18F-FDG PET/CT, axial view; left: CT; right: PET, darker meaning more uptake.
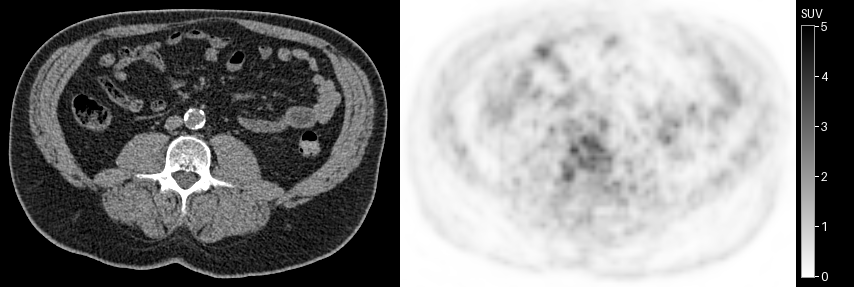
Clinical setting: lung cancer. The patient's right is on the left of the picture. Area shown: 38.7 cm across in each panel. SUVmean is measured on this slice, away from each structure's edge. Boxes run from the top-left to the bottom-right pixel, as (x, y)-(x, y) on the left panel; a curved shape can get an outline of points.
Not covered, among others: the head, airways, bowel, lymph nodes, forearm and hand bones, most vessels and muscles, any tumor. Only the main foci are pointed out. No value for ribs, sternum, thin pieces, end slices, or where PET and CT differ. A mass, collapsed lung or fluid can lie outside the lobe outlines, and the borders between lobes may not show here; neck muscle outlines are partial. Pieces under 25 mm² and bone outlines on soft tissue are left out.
The slice passes through the abdomen.
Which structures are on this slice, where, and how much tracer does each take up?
[{"structure": "aorta", "location": "(185, 108)-(205, 129)", "uptake": "mean SUV 1.5"}, {"structure": "IVC", "location": "(165, 116)-(182, 130)"}, {"structure": "left paraspinal muscles", "location": "(191, 190)-(264, 239)", "uptake": "mean SUV 0.8"}, {"structure": "right paraspinal muscles", "location": "(108, 183)-(177, 235)", "uptake": "mean SUV 0.8"}, {"structure": "left psoas muscle", "location": "(214, 134)-(256, 178)", "uptake": "mean SUV 0.9"}, {"structure": "right psoas muscle", "location": "(120, 133)-(164, 170)", "uptake": "mean SUV 1.0"}, {"structure": "vertebra", "location": "outline (181, 137) (202, 140) (210, 151) (208, 175) (230, 185) (209, 184) (207, 189) (198, 187) (192, 190) (185, 197) (184, 210) (182, 196) (173, 187) (162, 189) (159, 179) (138, 176) (162, 173) (169, 145)", "uptake": "mean SUV 2.5"}]